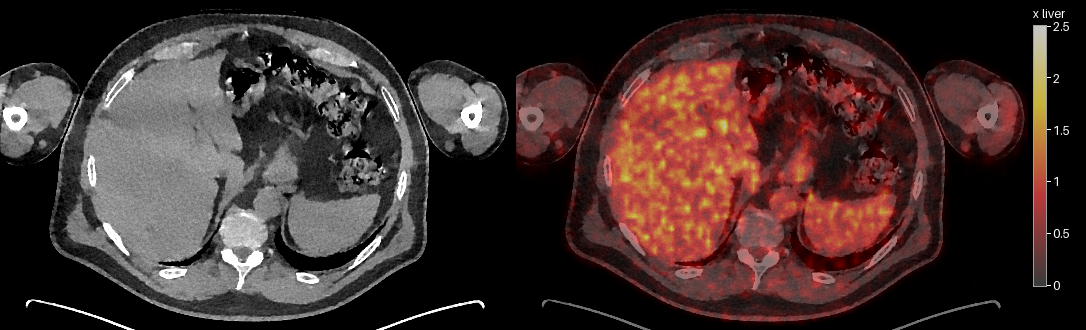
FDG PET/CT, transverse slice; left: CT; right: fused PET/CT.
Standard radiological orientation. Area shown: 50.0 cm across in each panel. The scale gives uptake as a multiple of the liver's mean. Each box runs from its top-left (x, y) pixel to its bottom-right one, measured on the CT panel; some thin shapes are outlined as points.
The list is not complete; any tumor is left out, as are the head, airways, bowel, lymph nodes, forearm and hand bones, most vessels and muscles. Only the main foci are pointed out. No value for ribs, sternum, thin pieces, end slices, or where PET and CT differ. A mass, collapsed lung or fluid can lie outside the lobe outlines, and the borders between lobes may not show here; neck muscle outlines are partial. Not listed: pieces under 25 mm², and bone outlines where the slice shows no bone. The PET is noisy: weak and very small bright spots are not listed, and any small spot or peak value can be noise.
Lower chest and upper abdomen.
[{"structure": "liver", "location": "(95, 53) to (243, 259)", "uptake": "mean uptake on this slice 1.1 times the whole liver's mean"}, {"structure": "lower lobe of the left lung", "location": "outline (276, 233) (280, 234) (288, 250) (315, 260) (347, 253) (372, 239) (354, 258) (338, 267) (308, 270) (290, 264) (279, 252)"}, {"structure": "lower lobe of the right lung", "location": "(175, 259) to (194, 264)"}, {"structure": "spleen", "location": "(288, 194) to (381, 256)", "uptake": "about 0.9 x liver"}, {"structure": "stomach with its contents", "location": "(226, 65) to (263, 116) and (267, 147) to (295, 181)", "uptake": "about 0.6 x liver"}, {"structure": "aorta", "location": "(253, 190) to (280, 216)", "uptake": "about 0.8 x liver"}, {"structure": "IVC", "location": "(217, 170) to (227, 181)"}, {"structure": "portal or splenic vein", "location": "(198, 124) to (209, 144)"}, {"structure": "left paraspinal muscles", "location": "(246, 268) to (311, 301)", "uptake": "about 0.4 x liver"}, {"structure": "right paraspinal muscles", "location": "(167, 265) to (236, 296)", "uptake": "about 0.3 x liver"}, {"structure": "left humerus", "location": "(462, 102) to (483, 127)", "uptake": "about 0.2 x liver"}, {"structure": "right humerus", "location": "(3, 105) to (26, 129)", "uptake": "about 0.2 x liver"}, {"structure": "vertebrae (parts of two levels)", "location": "outline (241, 210) (258, 217) (263, 225) (263, 235) (259, 232) (257, 225) (246, 219) (230, 222) (228, 229) (224, 232) (227, 217) and (222, 248) to (237, 259) and (245, 250) to (263, 259) and outline (222, 256) (237, 260) (239, 263) (256, 259) (261, 259) (261, 261) (244, 274) (241, 288) (236, 288) (239, 279) (238, 269) (224, 261)"}, {"structure": "right ribs", "location": "(104, 74) to (128, 110) and (87, 157) to (96, 187) and (104, 225) to (130, 256) and (160, 268) to (187, 278)"}, {"structure": "left ribs", "location": "(383, 88) to (399, 122) and (397, 172) to (405, 199) and (348, 238) to (379, 270) and (295, 272) to (317, 283)"}]